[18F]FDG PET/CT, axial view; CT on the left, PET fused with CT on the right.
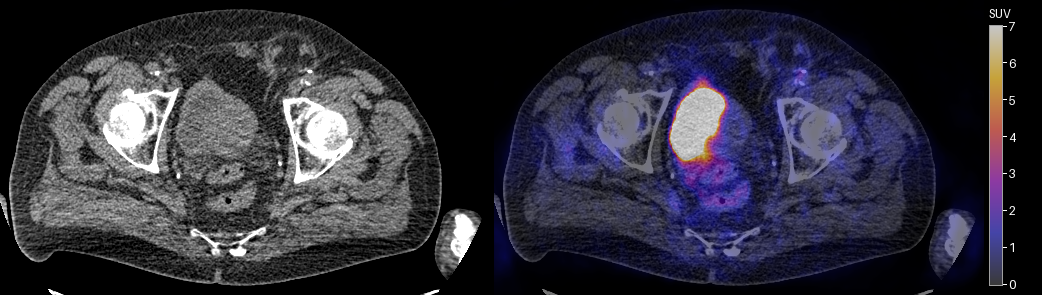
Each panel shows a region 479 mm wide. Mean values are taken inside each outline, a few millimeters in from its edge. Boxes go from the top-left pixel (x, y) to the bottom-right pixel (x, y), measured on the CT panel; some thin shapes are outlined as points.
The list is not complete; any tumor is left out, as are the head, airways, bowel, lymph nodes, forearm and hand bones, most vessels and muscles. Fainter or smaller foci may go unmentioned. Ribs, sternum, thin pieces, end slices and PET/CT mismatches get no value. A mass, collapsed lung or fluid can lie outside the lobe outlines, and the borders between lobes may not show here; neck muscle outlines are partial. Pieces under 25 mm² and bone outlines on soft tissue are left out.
The slice passes through the pelvis.
Outlined structures:
- Urinary bladder: (176, 79) to (257, 156); peak above SUV 7, the top of the scale
- Left external iliac or femoral artery: (302, 71) to (316, 84)
- Right external iliac or femoral artery: (146, 62) to (159, 75)
- Left external iliac or femoral vein: (288, 79) to (302, 93)
- Right external iliac or femoral vein: (157, 71) to (167, 83)
- Left gluteus maximus: (254, 194) to (407, 255); SUVmean 0.4
- Right gluteus maximus: (39, 181) to (196, 252); SUVmean 0.3
- Left gluteus medius: (333, 148) to (396, 198); SUVmean 0.3
- Right gluteus medius: (52, 114) to (91, 180); SUVmean 1.0
- Left gluteus minimus: outline (374, 127) (375, 143) (361, 166) (350, 177) (326, 184) (326, 178) (356, 152) (360, 142); SUVmean 0.7
- Right gluteus minimus: outline (82, 102) (88, 121) (118, 153) (121, 163) (112, 164) (100, 157) (83, 137) (77, 120) (77, 108); SUVmean 1.0
- Left iliopsoas: (308, 78) to (365, 103); SUVmean 0.7
- Right iliopsoas: (106, 62) to (145, 89); SUVmean 0.2
- Left hip bone around the acetabulum: (283, 97) to (352, 183); SUVmean 0.5
- Right ilium and acetabulum: (104, 89) to (177, 172); SUVmean 0.3
- Sacrum: outline (194, 229) (204, 235) (246, 235) (258, 229) (265, 231) (240, 244) (245, 250) (242, 255) (233, 255) (229, 245) (217, 245) (219, 252) (214, 254) (211, 243) (200, 235) (190, 234) (190, 230); SUVmean 0.7
- Left femur: (305, 106) to (349, 151); SUVmean 0.4
- Right femur: (105, 100) to (146, 139); SUVmean 0.2
Increased uptake in or close to the urinary bladder lies at (175, 83) to (231, 161); peak above SUV 7, the top of the scale.